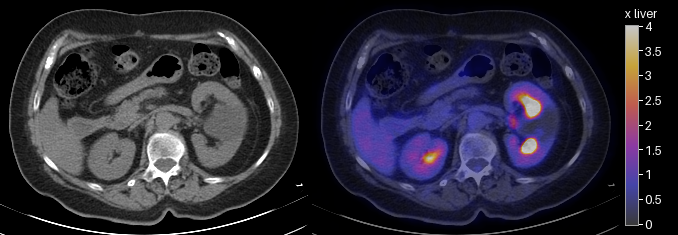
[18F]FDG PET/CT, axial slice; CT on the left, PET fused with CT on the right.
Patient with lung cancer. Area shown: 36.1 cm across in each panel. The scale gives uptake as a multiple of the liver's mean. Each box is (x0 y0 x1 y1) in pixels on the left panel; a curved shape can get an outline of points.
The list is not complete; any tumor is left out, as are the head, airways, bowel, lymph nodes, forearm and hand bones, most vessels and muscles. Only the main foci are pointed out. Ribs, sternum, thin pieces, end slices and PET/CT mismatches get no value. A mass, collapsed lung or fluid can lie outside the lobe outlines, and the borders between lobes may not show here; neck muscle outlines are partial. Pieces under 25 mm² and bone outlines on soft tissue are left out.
Abdominal level.
| Structure | Location | Uptake |
|---|---|---|
| left kidney | (191 81 247 166) | about 0.9 x liver |
| right kidney | (88 132 135 179) | about 1.3 x liver |
| liver | (39 98 83 173) | mean uptake on this slice 1.0 times the whole liver's mean |
| pancreas | outline 157,87 162,87 165,94 140,100 136,110 138,117 130,124 111,124 109,119 116,113 118,105 138,96 141,91 | about 0.7 x liver |
| stomach with its contents | outline 163,54 174,54 183,64 183,70 176,80 170,83 141,84 120,98 113,97 114,91 138,80 145,69 | about 0.4 x liver |
| aorta | (155 112 174 129) | about 0.7 x liver |
| IVC | (131 119 142 126) | - |
| left paraspinal muscles | (170 175 216 201) | about 0.3 x liver |
| right paraspinal muscles | (108 182 161 207) | about 0.3 x liver |
| vertebra | (142 134 183 184) | about 0.6 x liver |
| right ribs | (45 58 51 68) and (34 93 38 110) and (44 157 57 170) and (128 180 134 185) and (89 184 102 190) | - |
| left ribs | (254 69 261 78) and (268 99 273 112) and (255 153 267 166) and (204 178 220 182) | - |
On PET there is increased uptake at (204 92 229 118) and (208 138 225 154), in or next to the left kidney (highest among them: peak above the display maximum of 4 x liver). On PET there is increased uptake at (110 150 127 164), in or next to the right kidney (peak above the display maximum of 4 x liver).